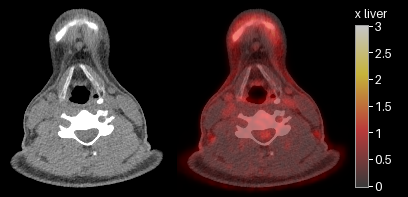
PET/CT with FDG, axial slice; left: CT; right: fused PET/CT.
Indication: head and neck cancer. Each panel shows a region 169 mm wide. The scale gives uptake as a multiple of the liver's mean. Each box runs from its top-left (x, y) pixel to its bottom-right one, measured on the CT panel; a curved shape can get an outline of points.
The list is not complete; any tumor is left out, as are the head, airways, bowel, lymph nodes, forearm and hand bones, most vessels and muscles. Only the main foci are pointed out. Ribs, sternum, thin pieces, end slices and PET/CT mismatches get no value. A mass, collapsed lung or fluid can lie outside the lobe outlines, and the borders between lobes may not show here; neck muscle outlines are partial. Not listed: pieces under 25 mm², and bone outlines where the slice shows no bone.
Level of the middle cervical spine.
[{"structure": "cervical vertebra", "location": "(59, 111) to (113, 144)", "uptake": "mean uptake 0.7 times the liver's"}]